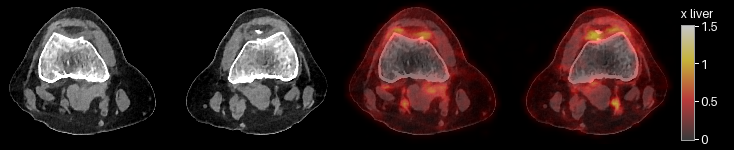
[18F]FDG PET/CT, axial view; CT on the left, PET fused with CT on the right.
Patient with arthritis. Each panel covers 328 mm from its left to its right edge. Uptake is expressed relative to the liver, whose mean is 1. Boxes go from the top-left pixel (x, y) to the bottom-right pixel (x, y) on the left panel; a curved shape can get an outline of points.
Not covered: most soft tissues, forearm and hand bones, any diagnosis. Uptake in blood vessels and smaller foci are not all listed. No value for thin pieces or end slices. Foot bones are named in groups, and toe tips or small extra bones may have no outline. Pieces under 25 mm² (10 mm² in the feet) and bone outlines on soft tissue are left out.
At or near the knees.
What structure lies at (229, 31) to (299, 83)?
Left femur, mean uptake 0.1 times the liver's.
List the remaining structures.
Right femur: (38, 32) to (110, 83); mean uptake 0.1 times the liver's
Focal uptake in the left knee region, next to the left femur, at (248, 31) to (259, 39): peak uptake 1.1 times the liver's mean. A focus of increased uptake lies in the right knee region, next to the right femur, at (81, 33) to (88, 37); peak uptake 0.9 times the liver's mean. Blood vessels and other physiologic uptake can look like this, as can disease.